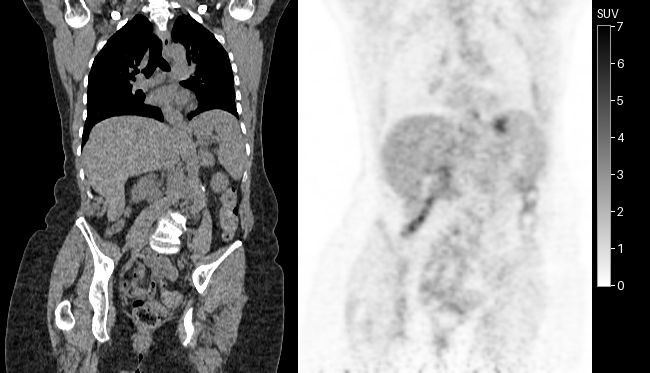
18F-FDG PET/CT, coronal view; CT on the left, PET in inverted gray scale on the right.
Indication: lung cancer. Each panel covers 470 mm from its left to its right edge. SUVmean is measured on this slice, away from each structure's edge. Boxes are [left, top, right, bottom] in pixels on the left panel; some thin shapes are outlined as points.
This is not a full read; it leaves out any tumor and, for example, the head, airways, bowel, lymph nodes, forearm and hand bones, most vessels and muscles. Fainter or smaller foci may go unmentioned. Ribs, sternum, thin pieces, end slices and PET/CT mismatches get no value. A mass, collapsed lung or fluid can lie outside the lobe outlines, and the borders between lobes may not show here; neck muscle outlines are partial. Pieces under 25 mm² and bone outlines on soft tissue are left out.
The plane lies in the middle of the trunk.
[{"structure": "left kidney", "location": "[210, 172, 228, 192]", "uptake": "SUVmean 2.2"}, {"structure": "right kidney", "location": "[131, 180, 145, 201]"}, {"structure": "liver", "location": "[82, 116, 178, 220]", "uptake": "SUVmean 2.2"}, {"structure": "left lower lobe", "location": "[187, 86, 237, 119]", "uptake": "SUVmean 0.8"}, {"structure": "right lower lobe", "location": "outline 91,94 95,96 122,97 123,99 133,99 135,96 143,94 143,104 159,109 162,119 161,121 151,115 140,115 139,113 109,115 92,124 82,145 83,127 87,115 87,96", "uptake": "SUVmean 0.6"}, {"structure": "right middle lobe", "location": "[95, 86, 134, 98]"}, {"structure": "left upper lobe", "location": "[171, 15, 233, 93]", "uptake": "SUVmean 0.6"}, {"structure": "right upper lobe", "location": "[87, 15, 151, 95]", "uptake": "SUVmean 0.6"}, {"structure": "pancreas", "location": "[201, 152, 212, 166]"}, {"structure": "spleen", "location": "[201, 109, 245, 179]", "uptake": "SUVmean 1.7"}, {"structure": "stomach", "location": "[190, 116, 212, 138]", "uptake": "SUVmean 3.5"}, {"structure": "left atrium", "location": "[151, 86, 183, 102]", "uptake": "SUVmean 1.7"}, {"structure": "aorta", "location": "outline 164,105 171,105 170,111 172,115 181,128 186,131 195,146 198,179 202,184 204,193 204,203 197,211 192,211 191,209 195,193 193,182 185,170 181,142 174,127 168,123 164,115 and [168, 45, 184, 61]", "uptake": "SUVmean 1.6"}, {"structure": "right iliac vein", "location": "outline 151,229 153,229 153,231 147,238 144,245 133,254 132,251 134,247 137,247 142,243 145,234"}, {"structure": "inferior vena cava", "location": "[157, 142, 178, 200] and [152, 120, 161, 128]", "uptake": "SUVmean 1.8"}, {"structure": "pulmonary artery", "location": "[135, 77, 159, 87] and [173, 64, 186, 74]", "uptake": "SUVmean 1.4"}, {"structure": "left gluteus maximus", "location": "[195, 298, 242, 372]", "uptake": "SUVmean 0.6"}, {"structure": "right gluteus maximus", "location": "[65, 354, 71, 368]"}, {"structure": "left gluteus medius", "location": "[207, 247, 244, 306]", "uptake": "SUVmean 0.7"}, {"structure": "right gluteus medius", "location": "[52, 227, 82, 301]", "uptake": "SUVmean 0.7"}, {"structure": "right gluteus minimus", "location": "[79, 246, 94, 297]", "uptake": "SUVmean 0.9"}, {"structure": "left iliopsoas", "location": "[187, 214, 225, 263]", "uptake": "SUVmean 0.9"}, {"structure": "right psoas", "location": "[126, 199, 164, 248]", "uptake": "SUVmean 0.8"}, {"structure": "right iliopsoas", "location": "[93, 231, 122, 260]", "uptake": "SUVmean 0.9"}, {"structure": "left ilium", "location": "outline 236,240 239,240 240,245 236,246 230,254 218,262 208,277 203,290 196,290 192,278 194,270 201,264 209,264 216,261", "uptake": "SUVmean 1.4"}, {"structure": "left hip bone", "location": "[184, 309, 192, 344]"}, {"structure": "right ilium, acetabulum and ischium", "location": "outline 81,216 92,232 95,245 111,259 113,264 106,279 108,308 106,309 105,331 108,338 102,342 93,335 95,309 91,305 88,296 90,295 91,283 95,275 95,261 93,260 91,247 76,224 76,219", "uptake": "SUVmean 1.5"}, {"structure": "sacrum", "location": "[151, 244, 177, 252]"}, {"structure": "left clavicle", "location": "[198, 6, 205, 12]"}, {"structure": "right clavicle", "location": "[112, 11, 119, 20]"}, {"structure": "right femur", "location": "[55, 300, 73, 331]", "uptake": "SUVmean 0.7"}, {"structure": "left humerus", "location": "[229, 0, 253, 20]", "uptake": "SUVmean 1.1"}, {"structure": "right humerus", "location": "[65, 0, 89, 27]", "uptake": "SUVmean 1.0"}, {"structure": "vertebrae (parts of five levels)", "location": "[148, 0, 163, 3] and [149, 2, 169, 18] and [154, 17, 167, 29] and [172, 214, 184, 226] and [152, 219, 181, 243]", "uptake": "SUVmean 1.7"}, {"structure": "right ribs", "location": "[143, 6, 147, 10] and [117, 19, 126, 29] and [97, 41, 105, 50] and [88, 58, 92, 66] and [84, 75, 87, 85] and [83, 94, 86, 104] and [83, 109, 86, 119] and [79, 127, 82, 136] and [77, 144, 80, 153] and [79, 169, 82, 177] and [87, 191, 90, 196]"}, {"structure": "left ribs", "location": "[170, 2, 176, 6] and [188, 11, 200, 21] and [215, 36, 223, 42] and [229, 52, 231, 59] and [231, 64, 235, 72] and [234, 77, 238, 83] and [235, 90, 239, 98] and [236, 103, 240, 111] and [241, 122, 245, 132] and [246, 142, 248, 153] and [243, 172, 245, 179]"}]
On PET there is increased uptake at [129, 199, 133, 203], in or next to the right kidney (peak SUV 4.4 in this picture).
There is also increased uptake at [111, 221, 118, 230] and [120, 216, 125, 222] (highest among them: peak SUV 5.5 in this picture).